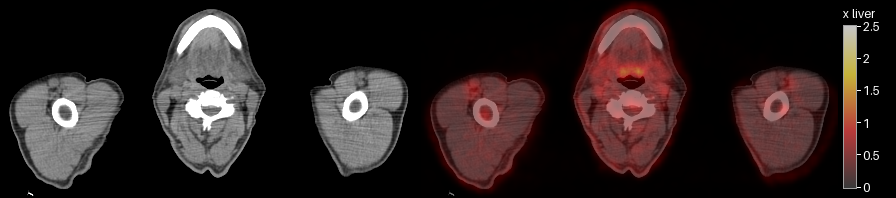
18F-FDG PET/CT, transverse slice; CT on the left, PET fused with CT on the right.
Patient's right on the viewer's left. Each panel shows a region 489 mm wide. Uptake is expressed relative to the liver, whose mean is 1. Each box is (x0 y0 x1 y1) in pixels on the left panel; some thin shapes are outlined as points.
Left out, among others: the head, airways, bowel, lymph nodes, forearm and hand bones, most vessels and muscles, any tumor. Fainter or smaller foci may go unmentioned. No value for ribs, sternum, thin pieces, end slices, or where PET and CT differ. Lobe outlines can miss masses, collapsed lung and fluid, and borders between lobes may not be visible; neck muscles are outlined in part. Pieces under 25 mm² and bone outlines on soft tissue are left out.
Level of the middle cervical spine.
Anatomy and uptake:
- Left humerus: (343 91 367 120); about 0.4 x liver
- Right humerus: (52 98 77 127); about 0.5 x liver
- Cervical vertebrae (parts of two levels): (207 90 217 95) and (186 93 233 120) and (204 120 210 129)